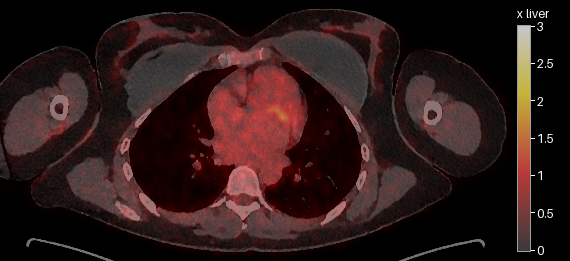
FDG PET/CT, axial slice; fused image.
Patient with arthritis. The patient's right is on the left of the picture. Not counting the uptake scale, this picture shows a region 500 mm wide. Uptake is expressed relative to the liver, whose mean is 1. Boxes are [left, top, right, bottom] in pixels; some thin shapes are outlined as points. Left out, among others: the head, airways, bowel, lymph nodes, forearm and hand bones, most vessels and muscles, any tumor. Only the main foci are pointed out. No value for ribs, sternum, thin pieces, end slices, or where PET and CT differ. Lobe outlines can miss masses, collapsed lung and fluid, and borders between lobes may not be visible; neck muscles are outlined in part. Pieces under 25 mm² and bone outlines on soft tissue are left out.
Thoracic level.
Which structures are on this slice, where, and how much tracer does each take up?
[{"structure": "left lower lobe", "location": "[265, 152, 360, 218]", "uptake": "mean uptake 0.2 times the liver's"}, {"structure": "right lower lobe", "location": "[129, 146, 232, 212]", "uptake": "mean uptake 0.2 times the liver's"}, {"structure": "right middle lobe", "location": "[130, 66, 234, 151]", "uptake": "mean uptake 0.2 times the liver's"}, {"structure": "left upper lobe", "location": "[285, 63, 361, 161]", "uptake": "mean uptake 0.2 times the liver's"}, {"structure": "myocardium", "location": "[272, 104, 299, 132]", "uptake": "mean uptake 1.2 times the liver's"}, {"structure": "left atrium", "location": "[218, 128, 282, 161]", "uptake": "mean uptake 0.8 times the liver's"}, {"structure": "right atrium", "location": "[208, 87, 240, 132]", "uptake": "mean uptake 0.8 times the liver's"}, {"structure": "left ventricle", "location": "[266, 110, 276, 124]"}, {"structure": "right ventricle", "location": "[231, 67, 299, 104]", "uptake": "mean uptake 0.8 times the liver's"}, {"structure": "aorta", "location": "[259, 164, 281, 184] and [244, 110, 255, 126]", "uptake": "mean uptake 0.7 times the liver's"}, {"structure": "left deep back muscles", "location": "[249, 211, 288, 233]", "uptake": "mean uptake 0.3 times the liver's"}, {"structure": "right deep back muscles", "location": "[204, 208, 239, 232]", "uptake": "mean uptake 0.3 times the liver's"}, {"structure": "left humerus", "location": "[424, 101, 443, 125]", "uptake": "mean uptake 0.2 times the liver's"}, {"structure": "right humerus", "location": "[49, 95, 68, 120]", "uptake": "mean uptake 0.3 times the liver's"}, {"structure": "right scapula", "location": "[118, 205, 137, 218]"}, {"structure": "sternum", "location": "[227, 50, 261, 63]"}, {"structure": "vertebra", "location": "[227, 167, 260, 195] and [227, 202, 258, 220]"}, {"structure": "right ribs", "location": "[135, 110, 150, 126] and [121, 139, 128, 153] and [123, 164, 131, 180] and [210, 191, 227, 207] and [140, 193, 159, 215]"}, {"structure": "left ribs", "location": "[345, 107, 360, 130] and [361, 144, 368, 161] and [357, 171, 365, 189] and [258, 192, 273, 210] and [321, 202, 344, 224]"}]